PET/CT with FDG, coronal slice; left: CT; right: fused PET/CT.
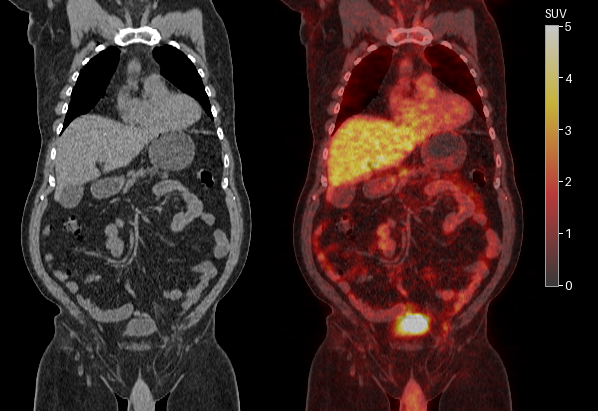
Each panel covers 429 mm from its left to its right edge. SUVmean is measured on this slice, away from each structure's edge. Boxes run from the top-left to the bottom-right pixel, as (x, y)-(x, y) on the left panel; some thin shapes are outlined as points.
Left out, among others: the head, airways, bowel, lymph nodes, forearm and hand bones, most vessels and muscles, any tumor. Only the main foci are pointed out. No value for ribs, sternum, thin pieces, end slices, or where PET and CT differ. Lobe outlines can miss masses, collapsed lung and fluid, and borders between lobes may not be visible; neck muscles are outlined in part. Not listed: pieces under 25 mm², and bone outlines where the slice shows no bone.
The plane lies in the middle of the trunk.
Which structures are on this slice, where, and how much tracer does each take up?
Structures:
- Bladder: (125, 319)-(149, 335); peak above the display maximum of SUV 5
- Gallbladder: (59, 184)-(82, 207); mean SUV 1.1
- Liver: (54, 114)-(157, 200); mean SUV 3.2
- Middle lobe of the right lung: (63, 86)-(105, 128); mean SUV 0.7
- Upper lobe of the left lung: outline (167, 45) (182, 53) (191, 62) (194, 70) (197, 71) (209, 103) (211, 117) (196, 98) (184, 93) (163, 76) (161, 72) (162, 66) (156, 61) (153, 51); mean SUV 0.6
- Upper lobe of the right lung: (74, 49)-(119, 89); mean SUV 0.7
- Pancreas: outline (140, 167) (144, 169) (156, 167) (158, 171) (167, 173) (167, 175) (166, 177) (161, 177) (158, 174) (146, 174) (143, 177) (139, 177) (131, 184) (129, 189) (123, 192) (122, 190) (130, 177) (130, 171) (136, 171); mean SUV 1.5
- Stomach with its contents: (148, 131)-(194, 170) and (99, 175)-(123, 194); mean SUV 0.9
- Heart muscle: (157, 92)-(200, 128); mean SUV 1.8
- Right atrium: (116, 86)-(133, 123); mean SUV 1.9
- Left ventricle: (168, 98)-(197, 123); mean SUV 1.9
- Right ventricle: (132, 81)-(170, 128); mean SUV 2.3
- Aorta: (128, 62)-(138, 72)
- Portal or splenic vein: (98, 158)-(103, 162)
- Pulmonary artery: (145, 75)-(159, 80)
- Sternum: (119, 26)-(153, 44)
- Right ribs: (96, 45)-(105, 52) and (83, 58)-(88, 65) and (73, 73)-(77, 80) and (67, 88)-(70, 95) and (62, 103)-(67, 113) and (57, 124)-(61, 134) and (51, 148)-(55, 159) and (49, 175)-(54, 185)
- Left ribs: (168, 41)-(178, 48) and (188, 54)-(194, 63) and (198, 69)-(202, 76) and (205, 86)-(210, 97) and (211, 107)-(215, 115) and (217, 128)-(222, 140) and (224, 156)-(227, 166) and (223, 178)-(227, 187)